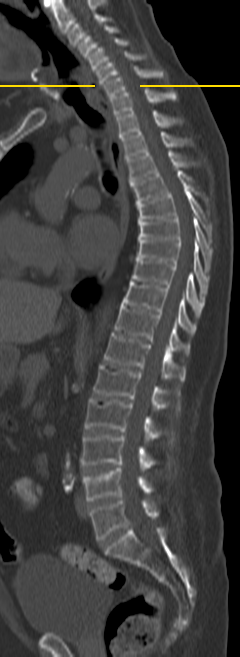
Sagittal CT along the spine; the yellow line, broken over the vertebra, marks the level of the next picture.
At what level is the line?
The line runs through the body of C7.
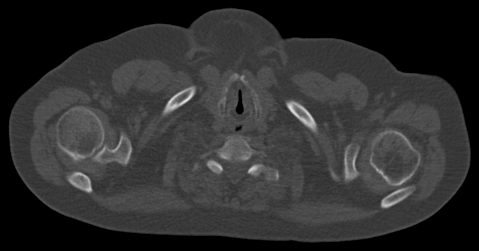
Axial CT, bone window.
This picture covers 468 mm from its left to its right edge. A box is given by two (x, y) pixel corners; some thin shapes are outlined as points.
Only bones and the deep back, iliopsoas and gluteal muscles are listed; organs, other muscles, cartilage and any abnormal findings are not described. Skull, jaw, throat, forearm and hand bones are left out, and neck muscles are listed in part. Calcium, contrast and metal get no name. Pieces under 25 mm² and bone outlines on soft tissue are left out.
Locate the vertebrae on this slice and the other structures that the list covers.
[{"structure": "C7 vertebra", "location": "(200, 136)-(267, 160) and (207, 161)-(221, 173) and (248, 170)-(260, 175)"}, {"structure": "part of T1", "location": "(248, 164)-(278, 180) and (213, 161)-(222, 169)"}, {"structure": "left clavicle", "location": "outline (289, 100) (297, 102) (309, 113) (316, 124) (317, 135) (289, 109) (286, 104) and (331, 170)-(342, 180)"}, {"structure": "right clavicle", "location": "outline (191, 86) (195, 87) (194, 94) (162, 116) (162, 111) (168, 101) (180, 91)"}, {"structure": "left humerus", "location": "(369, 129)-(419, 187)"}, {"structure": "right humerus", "location": "(56, 107)-(104, 163)"}, {"structure": "left scapula", "location": "(341, 146)-(373, 183) and (381, 185)-(413, 208)"}, {"structure": "right scapula", "location": "(90, 133)-(131, 165) and (67, 171)-(91, 192)"}, {"structure": "left deep back muscles (part)", "location": "(240, 179)-(275, 204)"}, {"structure": "right deep back muscles (part)", "location": "(191, 173)-(224, 200)"}]